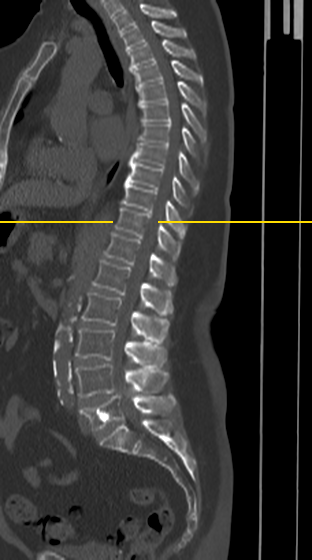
The yellow line on this side view shows where the following axial slice lies.
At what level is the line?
The line crosses the T11 vertebral body.
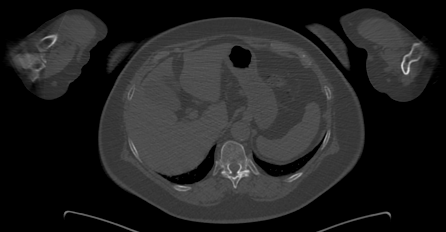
CT, axial slice, bone window.
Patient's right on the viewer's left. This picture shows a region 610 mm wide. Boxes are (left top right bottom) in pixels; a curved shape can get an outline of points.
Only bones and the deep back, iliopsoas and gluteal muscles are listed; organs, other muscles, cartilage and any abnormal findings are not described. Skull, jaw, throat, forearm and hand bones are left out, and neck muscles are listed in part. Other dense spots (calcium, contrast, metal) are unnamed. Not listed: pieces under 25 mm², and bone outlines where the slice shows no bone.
Part of T10: (223 173 247 187). T11: (220 141 248 173). Left rib 8 at (324 86 331 98). The left rib 9 is at (322 130 330 149). Left rib 10: (286 173 302 181). Left rib 11: (248 159 258 174). The right rib 8 is at (128 85 134 98). Right rib 9: (129 138 141 162). Right rib 10 at (174 185 190 190). The right rib 11 is at (214 162 219 173). Left humerus: (401 44 419 74). Right humerus: (28 50 44 74). Left paraspinal muscles: (238 177 279 196). The right paraspinal muscles are at (187 179 231 203).